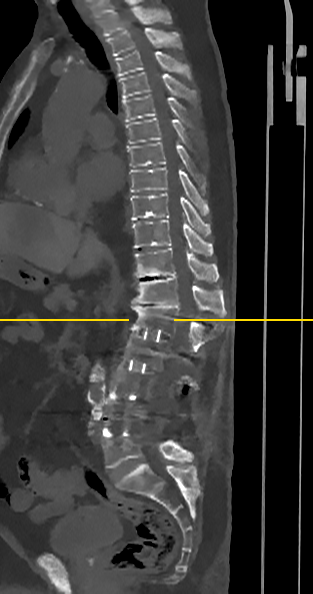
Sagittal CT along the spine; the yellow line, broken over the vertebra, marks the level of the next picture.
The line runs through the body of L1.
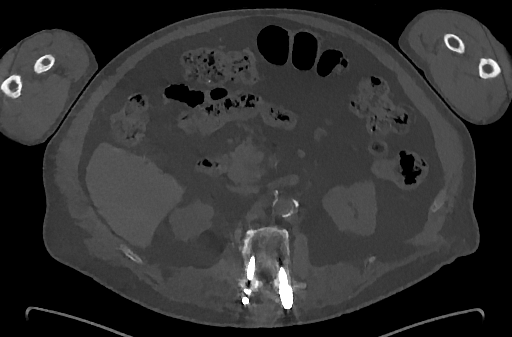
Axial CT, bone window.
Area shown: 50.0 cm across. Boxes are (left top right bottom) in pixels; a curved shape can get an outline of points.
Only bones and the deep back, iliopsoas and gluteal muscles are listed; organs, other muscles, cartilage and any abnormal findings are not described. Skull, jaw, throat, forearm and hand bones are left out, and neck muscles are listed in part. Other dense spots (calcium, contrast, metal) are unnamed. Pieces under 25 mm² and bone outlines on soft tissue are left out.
Anatomy:
L1 vertebra: (244 227 289 271) and (288 279 306 287) and (250 278 261 287) and (272 275 280 286) and (229 279 244 284)
Left 10th rib: (429 199 442 212)
Right 11th rib: (123 247 142 264)
Left deep back muscles: (298 270 356 306)
Right deep back muscles: (169 279 257 315)
Left psoas: (294 237 307 267)
Right psoas: (221 244 239 273)